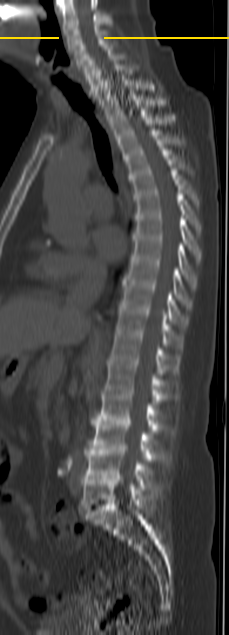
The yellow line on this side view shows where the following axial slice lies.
The slice is at C3.
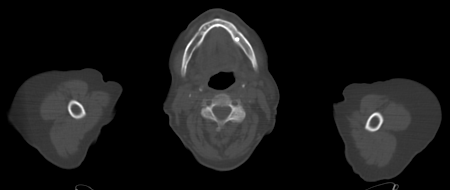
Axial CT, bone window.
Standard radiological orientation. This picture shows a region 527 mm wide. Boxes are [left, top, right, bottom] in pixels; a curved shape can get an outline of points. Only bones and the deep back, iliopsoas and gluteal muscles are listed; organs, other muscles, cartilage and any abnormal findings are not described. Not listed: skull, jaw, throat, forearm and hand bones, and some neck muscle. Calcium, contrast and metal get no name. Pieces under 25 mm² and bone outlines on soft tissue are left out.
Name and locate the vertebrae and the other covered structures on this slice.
The C3 vertebra is at [201, 94, 244, 130]. The left humerus is at [365, 111, 384, 131]. Right humerus: [67, 99, 85, 118].